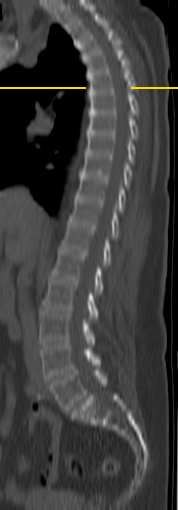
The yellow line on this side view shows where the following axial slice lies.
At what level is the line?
The line runs through the body of T5.
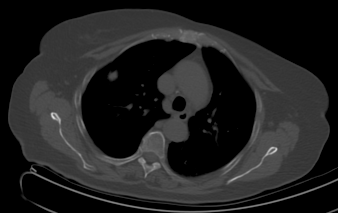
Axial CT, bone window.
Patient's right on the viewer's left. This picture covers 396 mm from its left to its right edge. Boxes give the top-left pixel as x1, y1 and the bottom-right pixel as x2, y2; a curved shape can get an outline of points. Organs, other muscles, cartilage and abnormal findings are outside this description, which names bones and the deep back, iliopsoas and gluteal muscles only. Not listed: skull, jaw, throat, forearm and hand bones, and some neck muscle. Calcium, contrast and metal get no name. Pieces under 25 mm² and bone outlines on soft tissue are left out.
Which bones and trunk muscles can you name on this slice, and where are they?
[{"structure": "T5 vertebra", "location": "x1=142 y1=131 x2=164 y2=157 and x1=139 y1=161 x2=159 y2=176"}, {"structure": "part of T6", "location": "x1=139 y1=158 x2=144 y2=162 and x1=153 y1=162 x2=159 y2=165"}, {"structure": "left 2nd rib", "location": "x1=216 y1=45 x2=232 y2=61"}, {"structure": "left 3rd rib", "location": "x1=256 y1=93 x2=261 y2=110"}, {"structure": "left 4th rib", "location": "x1=251 y1=121 x2=258 y2=144"}, {"structure": "left 5th rib", "location": "x1=222 y1=154 x2=241 y2=174"}, {"structure": "left 6th rib", "location": "x1=161 y1=157 x2=172 y2=175"}, {"structure": "right 2nd rib", "location": "x1=122 y1=35 x2=153 y2=51"}, {"structure": "right 3rd rib", "location": "x1=83 y1=69 x2=94 y2=85"}, {"structure": "right 4th rib", "location": "x1=75 y1=93 x2=80 y2=107"}, {"structure": "right 5th rib", "location": "x1=76 y1=115 x2=85 y2=135"}, {"structure": "right 6th rib", "location": "outline 139,148 139,156 125,163 117,165 102,159 102,156 113,159 125,159 135,154"}, {"structure": "sternum", "location": "x1=179 y1=30 x2=200 y2=44"}, {"structure": "left scapula", "location": "x1=228 y1=147 x2=277 y2=182"}, {"structure": "right scapula", "location": "outline 52,112 55,112 60,118 60,128 64,138 91,166 89,169 83,166 81,158 61,136 59,124 52,118"}, {"structure": "left deep back muscles", "location": "x1=149 y1=171 x2=171 y2=186"}, {"structure": "right deep back muscles", "location": "x1=120 y1=164 x2=142 y2=179"}]